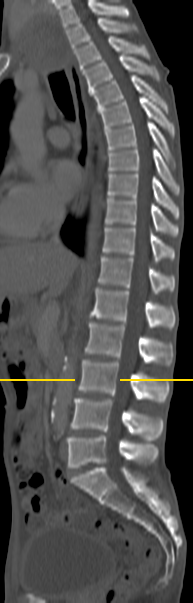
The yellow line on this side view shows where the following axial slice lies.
Level: L3.
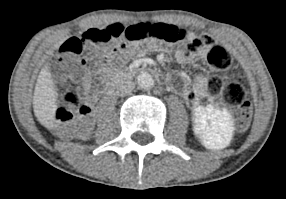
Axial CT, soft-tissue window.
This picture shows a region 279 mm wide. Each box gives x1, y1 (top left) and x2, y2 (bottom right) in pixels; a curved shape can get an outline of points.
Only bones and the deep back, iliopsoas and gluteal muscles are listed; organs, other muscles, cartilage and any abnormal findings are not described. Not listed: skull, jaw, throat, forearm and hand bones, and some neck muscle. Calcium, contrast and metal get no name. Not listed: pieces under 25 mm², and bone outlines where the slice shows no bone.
L3 vertebra: outline 137,95 157,98 165,106 160,136 169,146 183,152 188,157 186,159 166,148 159,153 147,151 142,158 140,174 140,155 136,150 123,154 103,150 94,154 95,149 120,136 123,131 121,107 124,101. Left deep back muscles at x1=146 y1=155 x2=213 y2=185. Right deep back muscles: x1=70 y1=154 x2=136 y2=183. The left psoas is at x1=167 y1=97 x2=186 y2=142. The right psoas is at x1=94 y1=98 x2=116 y2=139.